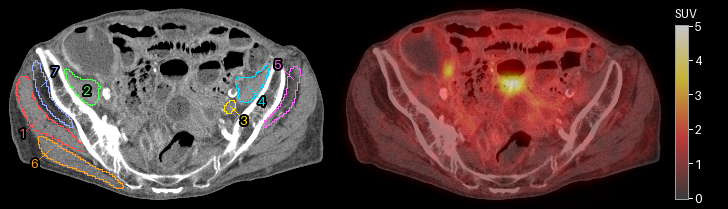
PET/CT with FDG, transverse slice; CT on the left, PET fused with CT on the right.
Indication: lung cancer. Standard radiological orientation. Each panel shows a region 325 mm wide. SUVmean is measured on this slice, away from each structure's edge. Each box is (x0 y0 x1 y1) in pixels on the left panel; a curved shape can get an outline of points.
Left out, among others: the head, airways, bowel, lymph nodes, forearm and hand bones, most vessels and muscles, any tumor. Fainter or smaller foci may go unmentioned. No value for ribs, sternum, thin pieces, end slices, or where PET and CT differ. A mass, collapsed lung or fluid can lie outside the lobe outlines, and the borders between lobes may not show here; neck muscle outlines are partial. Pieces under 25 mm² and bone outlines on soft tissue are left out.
The slice passes through the pelvis.
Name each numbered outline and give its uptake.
1: right gluteus medius, SUVmean about 0.7
2: right iliopsoas, SUVmean about 1.3
3: left external iliac vein
4: left iliopsoas, SUVmean about 1.1
5: left gluteus minimus, SUVmean about 0.9
6: right gluteus maximus, SUVmean about 0.6
7: right gluteus minimus, SUVmean about 0.6
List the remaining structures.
Left external iliac artery: (229 88 237 96)
Right external iliac artery: (103 88 109 98)
Right external iliac vein: (103 100 114 108)
Left gluteus maximus: outline 300,128 303,129 302,141 279,161 219,181 233,169 282,145; SUVmean about 0.7
Left gluteus medius: outline 304,72 308,72 314,86 314,99 308,115 285,138 263,150 253,151 253,146 270,128 295,107 300,99; SUVmean about 0.7
Left ilium: outline 275,60 283,66 279,104 263,120 251,144 225,167 218,168 218,156 229,144 227,134 232,133 239,116 266,84; SUVmean about 0.8
Right hip bone: outline 38,48 51,52 69,87 105,126 114,149 115,165 110,162 106,167 87,150 72,117 56,104 49,77 36,51; SUVmean about 0.9
Sacrum: outline 109,126 118,132 118,153 135,171 149,176 185,176 202,168 214,157 217,173 205,187 196,187 192,177 186,176 177,193 153,192 149,179 144,179 140,187 129,187 118,173 115,145 106,130; SUVmean about 0.7
There is also increased uptake at (167 79 181 88) (peak SUV 4.8 in this picture), outside the named organs.